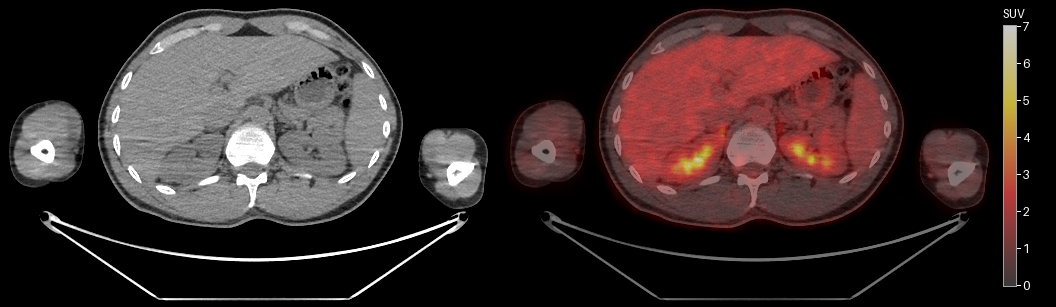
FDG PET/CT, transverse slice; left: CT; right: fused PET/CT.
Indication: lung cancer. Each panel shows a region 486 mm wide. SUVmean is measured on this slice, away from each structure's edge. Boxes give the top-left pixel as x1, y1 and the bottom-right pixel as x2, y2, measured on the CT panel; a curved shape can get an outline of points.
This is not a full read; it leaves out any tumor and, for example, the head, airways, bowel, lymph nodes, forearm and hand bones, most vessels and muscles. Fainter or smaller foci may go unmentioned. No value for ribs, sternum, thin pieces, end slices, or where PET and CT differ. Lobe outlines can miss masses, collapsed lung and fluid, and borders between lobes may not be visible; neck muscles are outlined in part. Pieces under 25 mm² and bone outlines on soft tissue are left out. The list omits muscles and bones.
The slice passes through the abdomen.
| Structure | Location | Uptake |
|---|---|---|
| left adrenal | x1=278 y1=114 x2=291 y2=125 | - |
| left kidney | x1=281 y1=131 x2=343 y2=171 | mean SUV 2.7, above the liver |
| right kidney | x1=162 y1=134 x2=223 y2=179 | mean SUV 3.0, above the liver |
| liver | x1=121 y1=34 x2=337 y2=179 | mean SUV 2.0 |
| pancreas | x1=284 y1=104 x2=338 y2=127 | mean SUV 1.4, below the liver |
| spleen | x1=344 y1=74 x2=380 y2=167 | mean SUV 1.5, below the liver |
| stomach with its contents | x1=295 y1=64 x2=335 y2=111 | mean SUV 1.4, below the liver |
| aorta | x1=250 y1=106 x2=269 y2=123 | mean SUV 1.5, below the liver |
| IVC | x1=207 y1=108 x2=237 y2=128 | mean SUV 1.4, below the liver |
| portal or splenic vein | x1=221 y1=75 x2=229 y2=82 and x1=215 y1=84 x2=221 y2=91 | - |
On PET there is increased uptake at x1=292 y1=145 x2=301 y2=155 and x1=306 y1=155 x2=313 y2=163, in or next to the left kidney (highest among them: SUV up to 5.3 here). On PET there is increased uptake at x1=180 y1=147 x2=209 y2=172, in or next to the right kidney (SUV up to 6.6 here).